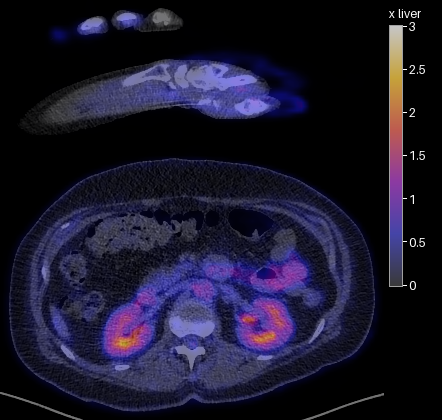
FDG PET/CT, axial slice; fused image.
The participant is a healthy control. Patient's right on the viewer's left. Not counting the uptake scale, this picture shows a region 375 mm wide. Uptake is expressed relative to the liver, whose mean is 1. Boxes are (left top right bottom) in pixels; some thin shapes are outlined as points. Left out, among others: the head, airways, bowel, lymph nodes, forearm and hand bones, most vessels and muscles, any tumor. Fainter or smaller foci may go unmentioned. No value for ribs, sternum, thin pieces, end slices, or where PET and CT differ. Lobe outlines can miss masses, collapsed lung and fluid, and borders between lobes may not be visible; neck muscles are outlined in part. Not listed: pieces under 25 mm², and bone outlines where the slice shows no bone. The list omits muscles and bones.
The slice passes through the abdomen.
Structures:
- Left kidney: (235 298 292 351); mean uptake 1.3 times the liver's
- Right kidney: (104 304 155 357); mean uptake 1.3 times the liver's
- Liver: (49 302 72 341)
- Pancreas: (149 266 186 288); mean uptake 0.5 times the liver's
- Aorta: (193 279 214 298); mean uptake 0.9 times the liver's
- Inferior vena cava: (166 286 178 295)
On PET there is increased uptake at (258 335 273 340), in or next to the left kidney (peak uptake 2.2 times the liver's mean). Increased uptake in or close to the right kidney lies at (118 340 129 346); peak uptake 2.4 times the liver's mean.